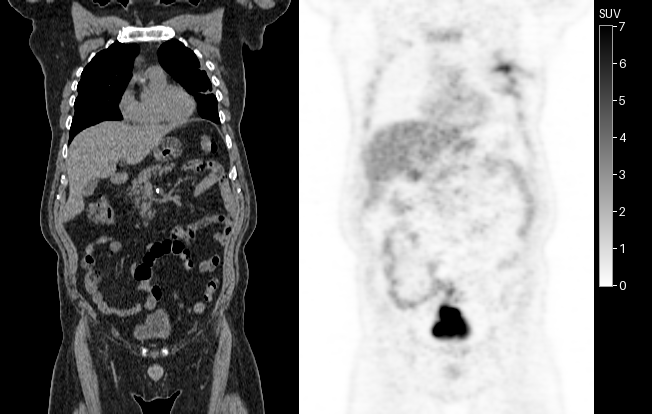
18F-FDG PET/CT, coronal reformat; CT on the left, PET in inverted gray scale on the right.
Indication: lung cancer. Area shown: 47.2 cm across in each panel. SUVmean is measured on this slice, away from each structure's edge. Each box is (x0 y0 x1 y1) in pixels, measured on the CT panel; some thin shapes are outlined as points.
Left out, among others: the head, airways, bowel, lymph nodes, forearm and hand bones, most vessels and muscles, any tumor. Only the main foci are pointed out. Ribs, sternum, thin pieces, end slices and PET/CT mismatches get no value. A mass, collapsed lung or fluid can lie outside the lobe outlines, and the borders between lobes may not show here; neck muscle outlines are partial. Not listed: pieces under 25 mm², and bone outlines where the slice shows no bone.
The plane lies in the front part of the trunk.
Urinary bladder, (134 320 169 340), peak above SUV 7, the top of the scale. Gallbladder, (82 178 97 196), SUVmean 1.0, below the liver. The liver is at (62 122 171 220), SUVmean 2.4. The right lower lobe is at (68 135 73 141). Right middle lobe (69 90 122 134): SUVmean 0.3, well below the liver. The left upper lobe is at (158 41 218 123), SUVmean 0.6, well below the liver. Right upper lobe (77 41 138 93): SUVmean 0.3, well below the liver. Pancreas outline 157,163 160,165 173,163 173,166 166,173 163,171 161,175 157,173 156,175 151,175 143,184 143,194 148,204 147,209 151,214 151,216 143,216 140,214 141,208 134,203 134,195 132,194 130,198 129,187 132,186 133,178 136,178 141,170: SUVmean 1.6, below the liver. Stomach, (153 137 181 160), SUVmean 1.9, below the liver. The myocardium is at (153 86 195 123), SUVmean 1.4, below the liver. Right atrium (118 84 137 123): SUVmean 1.2, below the liver. Left ventricle (163 92 190 117): SUVmean 1.5, below the liver. The right ventricle is at (135 77 167 126), SUVmean 1.7, below the liver. Portal and splenic vein at (120 157 124 160). The pulmonary artery is at (146 66 164 78), SUVmean 1.6, below the liver. Left pubic bone near the pubic tubercle: (162 348 166 353). The right pubic bone near the pubic tubercle is at (142 348 145 355). The sternum is at (125 26 162 40). Right ribs at (105 39 112 48) and (88 52 94 61) and (76 67 82 76) and (71 81 76 89) and (69 96 74 106) and (66 116 70 128) and (62 144 65 156) and (61 174 63 183). The left ribs are at (179 39 186 46) and (194 51 201 57) and (207 62 213 70) and (212 77 218 85) and (216 90 220 100) and (219 111 223 123) and (226 135 230 147) and (229 165 235 179).
Increased uptake in or close to the urinary bladder lies at (132 303 169 338); peak above SUV 7, the top of the scale.
There is a focus of increased uptake in the chest, left of the midline, next to the left upper lobe and a left rib (peak SUV 5.6 in this picture), at (196 64 210 72).